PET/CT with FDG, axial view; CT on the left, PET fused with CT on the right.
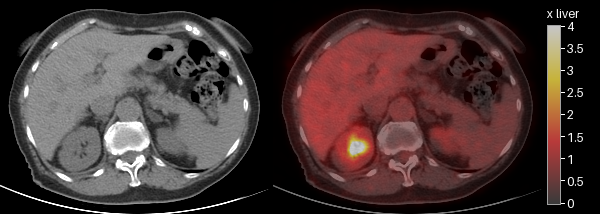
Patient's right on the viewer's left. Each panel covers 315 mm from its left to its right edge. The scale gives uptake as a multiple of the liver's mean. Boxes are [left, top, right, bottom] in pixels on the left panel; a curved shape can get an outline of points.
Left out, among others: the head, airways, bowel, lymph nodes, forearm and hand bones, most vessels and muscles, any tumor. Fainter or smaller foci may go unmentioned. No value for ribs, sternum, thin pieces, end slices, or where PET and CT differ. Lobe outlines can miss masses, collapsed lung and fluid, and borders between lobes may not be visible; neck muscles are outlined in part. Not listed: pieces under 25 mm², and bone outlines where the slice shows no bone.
The slice passes through the abdomen.
Outlined structures:
- Left adrenal gland: [147, 110, 161, 122]
- Right adrenal gland: [96, 116, 107, 122]
- Left kidney: [157, 129, 178, 151]
- Right kidney: [60, 128, 100, 170]; mean uptake 1.6 times the liver's
- Liver: [26, 29, 170, 159]; here 1.0 times the whole liver's mean
- Pancreas: outline 146,77 152,78 153,83 161,84 165,95 169,93 176,100 180,98 196,107 202,118 181,118 178,113 164,105 153,103 152,89 144,81; mean uptake 0.7 times the liver's
- Spleen: [171, 84, 242, 168]; mean uptake 0.6 times the liver's
- Stomach: [143, 38, 184, 71]; mean uptake 0.4 times the liver's
- Aorta: [116, 100, 141, 119]; mean uptake 0.8 times the liver's
- Inferior vena cava: [90, 95, 114, 115]; mean uptake 0.8 times the liver's
- Portal and splenic vein: [88, 75, 97, 81]
- Left deep back muscles: [139, 166, 183, 188]; mean uptake 0.4 times the liver's
- Right deep back muscles: [78, 171, 128, 192]; mean uptake 0.5 times the liver's
- Vertebrae (parts of two levels): [110, 138, 148, 154] and [120, 158, 142, 186] and [116, 160, 120, 166]
- Right ribs: [32, 62, 37, 71] and [24, 86, 27, 96] and [27, 126, 34, 145] and [93, 169, 103, 175] and [56, 173, 70, 181]
- Left ribs: [220, 52, 229, 59] and [237, 76, 242, 84] and [244, 100, 247, 109] and [227, 139, 239, 155] and [154, 158, 164, 165] and [185, 173, 197, 177]
On PET there is increased uptake at [74, 135, 95, 158], in or next to the right kidney (peak over 4 x liver, where the scale ends).